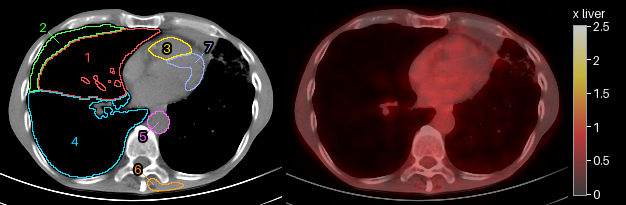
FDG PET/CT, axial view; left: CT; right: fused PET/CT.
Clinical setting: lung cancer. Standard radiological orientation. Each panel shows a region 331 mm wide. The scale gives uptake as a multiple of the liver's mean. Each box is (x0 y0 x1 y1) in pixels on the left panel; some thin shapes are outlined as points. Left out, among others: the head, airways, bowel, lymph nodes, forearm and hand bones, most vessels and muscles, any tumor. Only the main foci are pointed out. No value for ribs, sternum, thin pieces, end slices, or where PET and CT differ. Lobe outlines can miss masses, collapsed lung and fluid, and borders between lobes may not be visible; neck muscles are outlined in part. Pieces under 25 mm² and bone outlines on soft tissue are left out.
Thoracic level.
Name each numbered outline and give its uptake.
1: right middle lobe, mean uptake 0.1 times the liver's
2: right upper lobe
3: right ventricle, mean uptake 0.7 times the liver's
4: right lower lobe, mean uptake 0.2 times the liver's
5: aorta, mean uptake 0.8 times the liver's
6: left deep back muscles
7: myocardium
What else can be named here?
Left lower lobe: (160 79 254 172); mean uptake 0.2 times the liver's
Left upper lobe: (205 60 232 81) and (227 68 233 74)
Left atrium: (132 79 182 105); mean uptake 0.8 times the liver's
Right atrium: (122 50 144 85); mean uptake 0.7 times the liver's
Left ventricle: (162 64 190 85); mean uptake 0.8 times the liver's
Right deep back muscles: (104 177 138 191); mean uptake 0.5 times the liver's
Sternum: (125 15 160 27)
Vertebrae (parts of two levels): (115 127 167 182) and (140 181 145 190); mean uptake 0.7 times the liver's
Right ribs: (29 43 41 63) and (21 81 28 100) and (25 113 29 130) and (33 146 50 170) and (80 176 104 183)
Left ribs: (211 28 223 36) and (241 47 253 62) and (252 75 260 90) and (252 102 257 119) and (233 135 247 160) and (175 172 200 179)